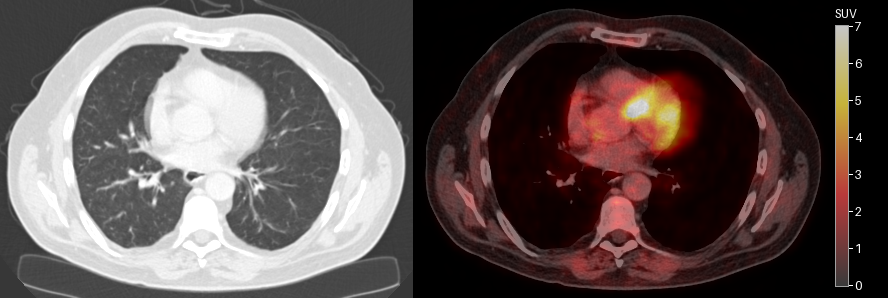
[18F]FDG PET/CT, transverse slice (lung window); left: CT; right: fused PET/CT.
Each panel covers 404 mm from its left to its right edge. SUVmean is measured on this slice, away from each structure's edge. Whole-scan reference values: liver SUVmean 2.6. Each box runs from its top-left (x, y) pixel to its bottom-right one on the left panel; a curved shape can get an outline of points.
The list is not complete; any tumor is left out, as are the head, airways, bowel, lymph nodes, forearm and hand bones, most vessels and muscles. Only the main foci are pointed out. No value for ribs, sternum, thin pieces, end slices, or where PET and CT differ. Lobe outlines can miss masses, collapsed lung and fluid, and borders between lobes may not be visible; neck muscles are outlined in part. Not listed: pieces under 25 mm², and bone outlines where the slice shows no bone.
Chest.
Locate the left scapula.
Outline (362, 182) (364, 182) (364, 190) (355, 209) (343, 225) (336, 230) (336, 227) (344, 217) (349, 202) (358, 193).
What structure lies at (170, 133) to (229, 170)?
Left atrium, mean SUV 1.6, below the liver.
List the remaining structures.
Right scapula: (38, 182) to (66, 224)
Aorta: (171, 104) to (212, 138) and (205, 173) to (233, 200); mean SUV 2.0, below the liver
Upper lobe of the left lung: (200, 48) to (340, 159); mean SUV 0.6, well below the liver
Right paraspinal muscles: (153, 251) to (195, 272); mean SUV 1.4
Right ribs: (77, 68) to (96, 95) and (63, 116) to (72, 139) and (63, 159) to (73, 186) and outline (80, 213) (86, 214) (107, 247) (119, 256) (103, 249) (94, 240) (83, 224) and (172, 228) to (185, 246)
Left ventricle: (239, 104) to (249, 119)
Middle lobe of the right lung: (73, 50) to (186, 175); mean SUV 0.4, well below the liver
Heart muscle: (213, 85) to (264, 144); mean SUV 5.4, well above the liver
Lower lobe of the left lung: (225, 150) to (340, 250); mean SUV 0.4, well below the liver
Right atrium: (145, 85) to (172, 143); mean SUV 1.9, below the liver
Right ventricle: (179, 68) to (236, 107); mean SUV 2.0, below the liver
Sternum: (181, 28) to (227, 46)
Lower lobe of the right lung: (76, 156) to (192, 247); mean SUV 0.4, well below the liver
Left ribs: (308, 71) to (327, 92) and (339, 110) to (347, 129) and (341, 150) to (349, 175) and (321, 193) to (336, 227) and (217, 228) to (253, 256)
Upper lobe of the right lung: (105, 45) to (186, 69)
Vertebrae (parts of two levels): (183, 198) to (217, 234) and (183, 242) to (219, 257) and (198, 259) to (205, 266); mean SUV 1.7
Left paraspinal muscles: (208, 251) to (253, 272); mean SUV 1.2